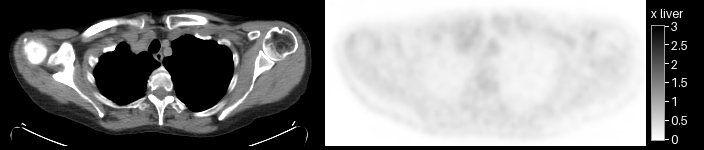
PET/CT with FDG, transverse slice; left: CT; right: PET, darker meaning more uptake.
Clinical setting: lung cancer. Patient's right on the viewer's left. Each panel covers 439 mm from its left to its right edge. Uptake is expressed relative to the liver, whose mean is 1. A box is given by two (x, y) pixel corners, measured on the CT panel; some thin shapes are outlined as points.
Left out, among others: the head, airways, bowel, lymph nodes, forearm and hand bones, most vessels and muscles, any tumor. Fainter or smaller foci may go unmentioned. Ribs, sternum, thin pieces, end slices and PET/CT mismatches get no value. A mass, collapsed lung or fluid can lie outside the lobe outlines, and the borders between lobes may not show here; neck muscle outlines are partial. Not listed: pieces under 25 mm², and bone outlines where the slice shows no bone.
Chest.
Upper lobe of the left lung, (164, 35)-(233, 110), about 0.2 x liver. The upper lobe of the right lung is at (93, 43)-(159, 104), about 0.2 x liver. Left paraspinal muscles, (165, 107)-(181, 121), about 0.4 x liver. Right paraspinal muscles, (138, 104)-(156, 119), about 0.4 x liver. The left clavicle is at (167, 15)-(206, 27), about 0.4 x liver. Right clavicle: (84, 21)-(115, 36) and (135, 22)-(142, 26). Left humerus (263, 28)-(296, 60): about 0.3 x liver. Right humerus at (24, 40)-(47, 63). The left scapula is at outline (261, 50) (273, 61) (272, 65) (255, 78) (253, 87) (245, 97) (220, 118) (222, 112) (238, 101) (249, 88) (253, 79) (255, 59) and (249, 31)-(259, 39), about 0.3 x liver. Right scapula, outline (63, 42) (69, 43) (72, 48) (74, 84) (94, 103) (102, 113) (101, 116) (92, 103) (73, 88) (53, 77) (63, 67) (61, 64) (49, 64) (48, 59) (59, 50), about 0.3 x liver. Vertebrae (parts of three levels) at (152, 67)-(168, 78) and (151, 79)-(171, 90) and outline (149, 96) (153, 96) (160, 101) (169, 101) (163, 108) (160, 124) (158, 110) and (166, 97)-(172, 101) and (172, 103)-(181, 112) and (139, 104)-(145, 108). Right ribs: (104, 46)-(114, 52) and (89, 57)-(97, 66) and (88, 73)-(94, 82) and (146, 81)-(149, 87) and outline (97, 94) (119, 107) (124, 107) (141, 98) (145, 98) (134, 108) (118, 108) (103, 102). The left ribs are at (196, 34)-(210, 39) and (219, 39)-(229, 45) and (233, 54)-(237, 65) and (228, 75)-(236, 90) and (173, 96)-(185, 108) and (196, 103)-(222, 115).